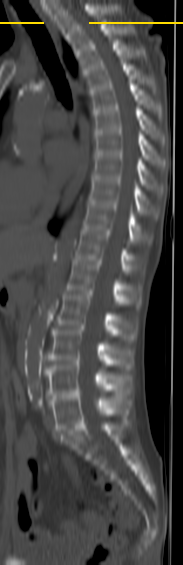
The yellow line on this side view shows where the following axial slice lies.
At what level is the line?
The line runs through the body of T2.
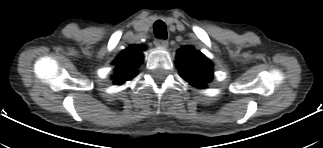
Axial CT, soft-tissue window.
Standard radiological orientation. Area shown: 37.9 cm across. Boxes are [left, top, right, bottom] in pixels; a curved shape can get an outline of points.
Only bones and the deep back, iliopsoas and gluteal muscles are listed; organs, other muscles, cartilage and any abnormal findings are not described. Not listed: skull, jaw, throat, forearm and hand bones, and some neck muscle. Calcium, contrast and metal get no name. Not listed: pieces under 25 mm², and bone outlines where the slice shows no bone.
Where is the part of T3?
Outline 146,75 151,78 158,89 170,75 183,87 183,91 167,87 159,96 149,84 134,92 132,87 142,81.
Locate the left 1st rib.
At [201, 50, 211, 57].
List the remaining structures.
Right humerus: [34, 57, 63, 85]
Left 2nd rib: [214, 71, 226, 80]
Right deep back muscles: [132, 87, 154, 109]
Right 2nd rib: [97, 68, 110, 77]
Right scapula: [50, 70, 92, 91] and [63, 94, 80, 119]
Left 3rd rib: [175, 74, 218, 95]
Left clavicle: [194, 27, 210, 46]
Right clavicle: [108, 32, 120, 49]
Left humerus: [265, 69, 283, 90]
Right 3rd rib: [105, 75, 142, 92]
Left deep back muscles: [162, 89, 183, 110]
Left scapula: [229, 72, 272, 95] and [239, 99, 256, 122]
T2 vertebra: [147, 50, 172, 69]